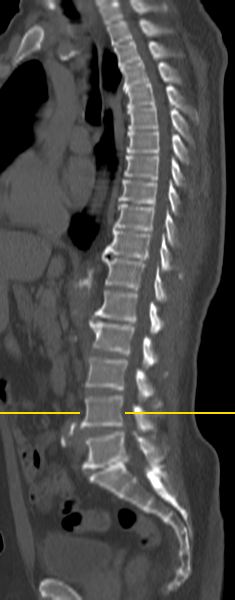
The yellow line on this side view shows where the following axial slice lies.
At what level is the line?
Level: L4.
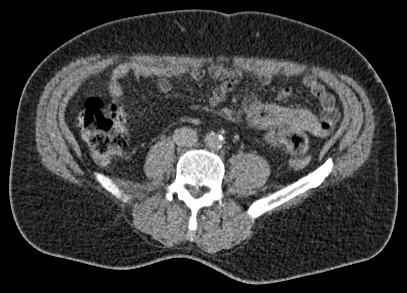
Axial CT, soft-tissue window.
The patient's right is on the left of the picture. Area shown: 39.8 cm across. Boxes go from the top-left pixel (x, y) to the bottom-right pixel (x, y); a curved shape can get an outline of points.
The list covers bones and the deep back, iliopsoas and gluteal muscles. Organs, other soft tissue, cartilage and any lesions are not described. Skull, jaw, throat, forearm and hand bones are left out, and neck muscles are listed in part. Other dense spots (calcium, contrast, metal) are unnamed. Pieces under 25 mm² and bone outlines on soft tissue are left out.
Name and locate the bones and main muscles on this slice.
L4 vertebra: (167, 151) to (223, 229). The left ilium is at outline (327, 159) (331, 159) (331, 170) (317, 186) (309, 187) (254, 218) (247, 213) (256, 200) (289, 187) (317, 170). Right ilium at (93, 173) to (121, 198). Left deep back muscles: (199, 207) to (249, 250). Right deep back muscles: (133, 197) to (188, 243). The left psoas is at (230, 153) to (267, 192). Right psoas at (145, 139) to (174, 180).